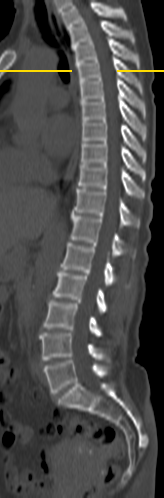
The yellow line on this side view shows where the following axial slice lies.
The slice is at T5.
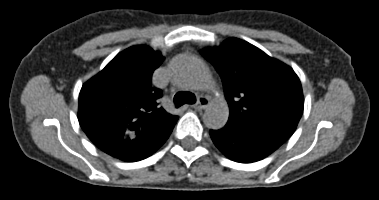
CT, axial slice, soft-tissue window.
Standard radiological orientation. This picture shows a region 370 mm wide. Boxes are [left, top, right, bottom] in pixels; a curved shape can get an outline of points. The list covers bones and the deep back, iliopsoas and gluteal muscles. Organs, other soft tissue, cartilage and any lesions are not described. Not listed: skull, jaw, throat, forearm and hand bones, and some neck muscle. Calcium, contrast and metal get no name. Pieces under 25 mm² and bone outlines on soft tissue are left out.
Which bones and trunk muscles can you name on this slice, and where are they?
The T5 vertebra is at [176, 113, 202, 140] and [170, 147, 208, 166]. Left 2nd rib at [244, 38, 271, 55]. The left 3rd rib is at [292, 62, 305, 81]. The left 4th rib is at [304, 96, 309, 118]. Left 5th rib at [287, 128, 300, 149]. Left 6th rib at [215, 155, 269, 169]. Right 2nd rib: [99, 51, 117, 69]. Right 3rd rib at [73, 81, 80, 98]. Right 4th rib at [70, 113, 78, 132]. Right 5th rib: [82, 141, 97, 155]. Right 6th rib at outline 172,140 170,147 154,163 137,168 136,166 121,167 116,164 132,164 147,159 163,150. The sternum is at [164, 25, 212, 44]. Left scapula at outline 321,121 327,121 331,126 323,127 318,131 316,141 311,149 302,156 288,161 279,170 276,180 267,181 282,164 309,148. Right scapula: outline 46,119 56,119 59,123 62,141 97,171 103,173 107,179 92,178 91,169 86,162 61,143 57,128 54,125 45,125. Left deep back muscles: [193, 158, 222, 177]. Right deep back muscles: [155, 156, 183, 177].